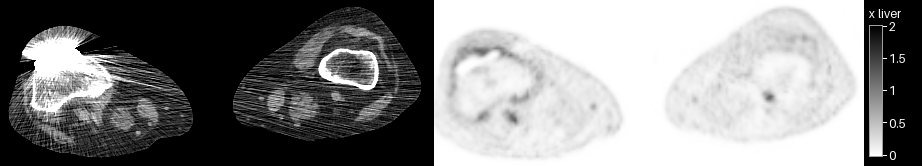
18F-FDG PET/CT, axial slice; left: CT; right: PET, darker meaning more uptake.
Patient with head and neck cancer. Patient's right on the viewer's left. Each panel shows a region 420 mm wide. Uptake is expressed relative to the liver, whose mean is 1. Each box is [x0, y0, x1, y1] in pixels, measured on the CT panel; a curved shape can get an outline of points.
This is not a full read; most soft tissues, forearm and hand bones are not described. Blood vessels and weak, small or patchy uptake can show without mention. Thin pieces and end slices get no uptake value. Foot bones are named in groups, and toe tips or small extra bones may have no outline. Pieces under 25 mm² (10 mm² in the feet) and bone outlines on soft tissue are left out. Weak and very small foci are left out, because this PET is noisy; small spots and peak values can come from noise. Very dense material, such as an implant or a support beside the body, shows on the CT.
Thigh level.
Structures:
Left femur: [318, 48, 378, 89]; mean uptake 0.1 times the liver's
Right femur: [31, 44, 113, 113]; mean uptake 0.2 times the liver's